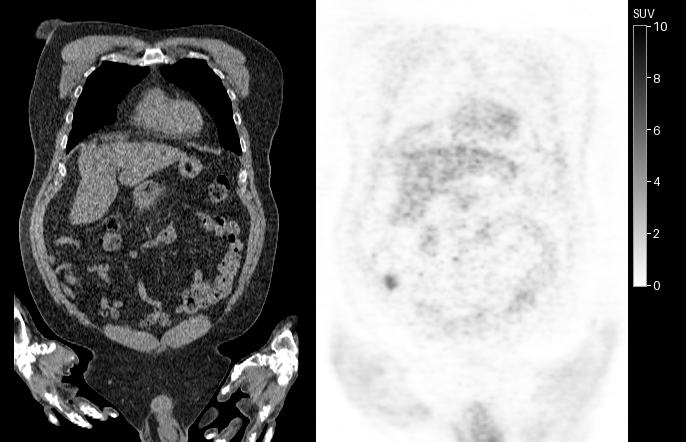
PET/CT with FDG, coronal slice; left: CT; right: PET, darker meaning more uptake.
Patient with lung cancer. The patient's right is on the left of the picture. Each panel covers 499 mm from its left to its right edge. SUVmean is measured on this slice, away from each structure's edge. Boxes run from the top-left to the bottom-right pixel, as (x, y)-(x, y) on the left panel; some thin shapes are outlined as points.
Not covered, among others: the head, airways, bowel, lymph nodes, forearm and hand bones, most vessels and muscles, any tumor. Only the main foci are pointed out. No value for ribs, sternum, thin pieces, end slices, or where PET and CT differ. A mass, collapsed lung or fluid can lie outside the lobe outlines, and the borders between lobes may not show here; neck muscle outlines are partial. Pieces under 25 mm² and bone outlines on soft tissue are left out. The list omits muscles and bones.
The plane lies in the front part of the trunk.
Structures:
- Liver: (69, 137)-(185, 224); mean SUV 2.3
- Middle lobe of the right lung: (66, 92)-(126, 151); mean SUV 0.4, well below the liver
- Upper lobe of the left lung: outline (181, 60) (203, 60) (205, 65) (218, 77) (229, 99) (231, 119) (240, 148) (239, 154) (221, 145) (218, 138) (218, 125) (204, 105) (195, 96) (191, 95) (188, 89) (183, 89) (163, 76) (161, 67) (174, 66); mean SUV 0.5, well below the liver
- Upper lobe of the right lung: (79, 62)-(148, 98); mean SUV 0.4, well below the liver
- Stomach with its contents: (133, 180)-(165, 207) and (178, 157)-(201, 177); mean SUV 1.7, below the liver
- Heart muscle: (169, 99)-(203, 134); mean SUV 1.8, below the liver
- Left ventricle: (179, 107)-(196, 126); mean SUV 3.2, above the liver
- Right ventricle: (133, 88)-(181, 136); mean SUV 1.6, below the liver
There is also increased uptake at (71, 277)-(78, 287) (SUV up to 5.0 here), outside the named organs.